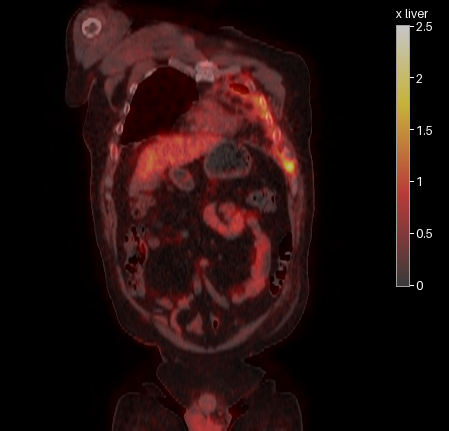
PET/CT with FDG, coronal reformat; fused image.
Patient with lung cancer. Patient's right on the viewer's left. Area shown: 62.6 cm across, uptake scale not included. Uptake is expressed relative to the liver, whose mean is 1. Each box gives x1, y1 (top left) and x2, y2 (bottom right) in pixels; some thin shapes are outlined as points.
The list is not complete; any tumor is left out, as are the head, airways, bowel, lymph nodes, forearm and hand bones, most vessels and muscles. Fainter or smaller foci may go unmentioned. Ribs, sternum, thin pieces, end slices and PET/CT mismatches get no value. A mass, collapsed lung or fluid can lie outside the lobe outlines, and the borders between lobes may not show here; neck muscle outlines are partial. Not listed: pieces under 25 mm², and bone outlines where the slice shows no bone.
The plane lies in the front part of the trunk.
[{"structure": "gallbladder", "location": "x1=135 y1=191 x2=144 y2=199"}, {"structure": "liver", "location": "x1=127 y1=137 x2=225 y2=196", "uptake": "mean uptake on this slice 0.9 times the whole liver's mean"}, {"structure": "right middle lobe", "location": "x1=121 y1=91 x2=193 y2=143", "uptake": "mean uptake 0.2 times the liver's"}, {"structure": "left upper lobe", "location": "x1=233 y1=84 x2=247 y2=93"}, {"structure": "right upper lobe", "location": "x1=137 y1=69 x2=194 y2=96", "uptake": "mean uptake 0.2 times the liver's"}, {"structure": "stomach", "location": "x1=204 y1=141 x2=251 y2=180 and x1=169 y1=169 x2=193 y2=190", "uptake": "mean uptake 0.2 times the liver's"}, {"structure": "right ventricle", "location": "x1=192 y1=100 x2=236 y2=133", "uptake": "mean uptake 0.6 times the liver's"}, {"structure": "right humerus", "location": "x1=82 y1=19 x2=100 y2=36", "uptake": "mean uptake 0.3 times the liver's"}, {"structure": "sternum", "location": "x1=196 y1=59 x2=215 y2=80"}, {"structure": "right ribs", "location": "x1=145 y1=69 x2=152 y2=77 and x1=130 y1=84 x2=136 y2=93 and x1=124 y1=103 x2=129 y2=115 and x1=116 y1=125 x2=122 y2=133 and x1=110 y1=144 x2=116 y2=158"}, {"structure": "left ribs", "location": "x1=260 y1=97 x2=265 y2=105 and x1=266 y1=112 x2=271 y2=124 and x1=273 y1=128 x2=280 y2=140"}]